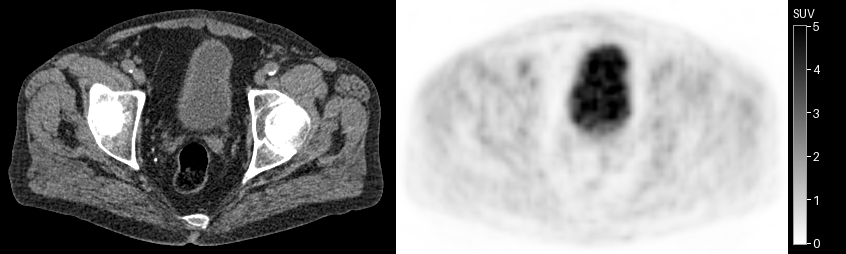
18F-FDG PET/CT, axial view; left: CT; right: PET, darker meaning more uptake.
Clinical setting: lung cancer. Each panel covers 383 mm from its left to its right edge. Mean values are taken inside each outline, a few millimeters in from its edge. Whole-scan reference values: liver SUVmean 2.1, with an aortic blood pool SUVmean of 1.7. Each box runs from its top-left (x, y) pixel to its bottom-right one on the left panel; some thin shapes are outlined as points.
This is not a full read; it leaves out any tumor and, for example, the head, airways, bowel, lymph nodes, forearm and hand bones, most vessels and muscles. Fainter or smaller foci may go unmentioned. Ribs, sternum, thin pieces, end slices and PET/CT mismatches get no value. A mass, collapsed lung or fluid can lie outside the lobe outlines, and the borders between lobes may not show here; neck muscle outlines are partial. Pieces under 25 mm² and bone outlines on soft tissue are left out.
Pelvic level.
The urinary bladder is at (177, 41) to (231, 129), peak over SUV 5, where the scale ends. Left external iliac or femoral artery at (264, 61) to (278, 74). Right external iliac or femoral artery at (121, 60) to (134, 71). Left external iliac or femoral vein at (255, 70) to (266, 83). The right external iliac or femoral vein is at (133, 69) to (144, 83). Left gluteus maximus, outline (353, 161) (360, 166) (361, 180) (351, 194) (310, 200) (232, 228) (221, 225) (225, 212) (250, 193), SUVmean about 0.7. Right gluteus maximus, (31, 153) to (166, 225), SUVmean about 0.7. Left gluteus medius: (324, 116) to (358, 165). The right gluteus medius is at (27, 92) to (69, 154), SUVmean about 1.0. The left gluteus minimus is at outline (332, 103) (337, 106) (334, 128) (320, 151) (315, 156) (308, 156) (327, 107), SUVmean about 0.9. Right gluteus minimus outline (62, 90) (72, 95) (73, 105) (86, 121) (97, 149) (82, 143) (65, 119) (61, 106): SUVmean about 1.1. The left iliopsoas is at (271, 66) to (321, 94), SUVmean about 1.2. Right iliopsoas (71, 58) to (129, 89): SUVmean about 1.1. Left hip bone around the acetabulum, (244, 89) to (297, 182), SUVmean about 1.1. The right ilium and acetabulum are at (87, 83) to (144, 169), SUVmean about 1.0. Sacrum at (182, 213) to (207, 226). Left femur, (264, 104) to (311, 149), SUVmean about 0.8.